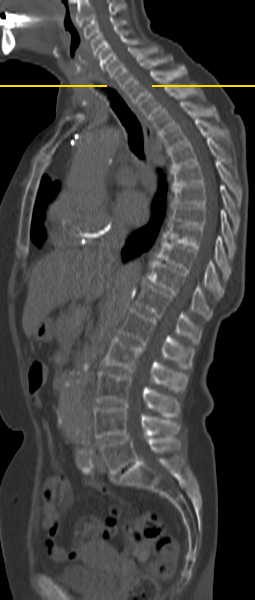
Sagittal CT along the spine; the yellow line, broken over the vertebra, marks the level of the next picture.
Level: T1.
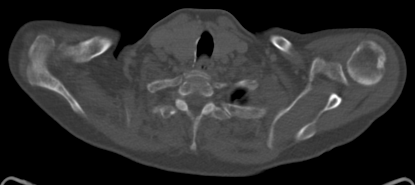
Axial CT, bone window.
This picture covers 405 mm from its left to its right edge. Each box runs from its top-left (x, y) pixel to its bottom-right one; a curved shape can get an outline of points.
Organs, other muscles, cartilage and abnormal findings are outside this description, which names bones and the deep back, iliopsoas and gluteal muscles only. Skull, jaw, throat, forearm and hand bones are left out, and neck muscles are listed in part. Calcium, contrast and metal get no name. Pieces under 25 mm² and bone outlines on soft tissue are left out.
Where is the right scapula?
Outline (41, 36) (54, 44) (48, 69) (61, 81) (83, 114) (75, 111) (56, 91) (31, 80) (29, 51).
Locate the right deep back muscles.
At (163, 114) to (190, 142).
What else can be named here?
Left clavicle: (270, 35) to (291, 54)
Left scapula: outline (318, 56) (328, 63) (340, 64) (347, 85) (322, 73) (316, 74) (316, 85) (311, 92) (315, 90) (306, 101) (321, 91) (324, 101) (292, 134) (289, 132) (283, 136) (278, 130) (296, 110) (282, 116) (277, 122) (274, 146) (270, 148) (272, 116) (305, 91) (311, 64) and outline (330, 92) (337, 94) (341, 102) (319, 116) (311, 135) (296, 139) (294, 136) (297, 131) (316, 116)
T1 vertebra: (177, 82) to (213, 96) and (175, 99) to (190, 113)
Part of T2: (203, 102) to (228, 119) and (162, 106) to (174, 118) and (194, 116) to (201, 136) and (177, 99) to (185, 104) and (191, 140) to (194, 148)
Left 1st rib: (235, 80) to (256, 90) and (213, 82) to (226, 89)
Right clavicle: (57, 37) to (111, 61)
Part of C7: (183, 69) to (210, 78)
Left 2nd rib: (222, 103) to (265, 118)
Left deep back muscles: (200, 119) to (228, 147)
Right 1st rib: (148, 77) to (178, 91)
Left humerus: (346, 41) to (385, 86)